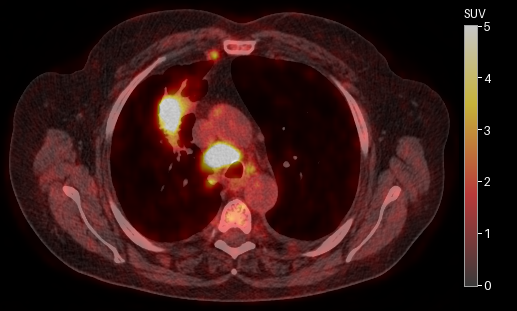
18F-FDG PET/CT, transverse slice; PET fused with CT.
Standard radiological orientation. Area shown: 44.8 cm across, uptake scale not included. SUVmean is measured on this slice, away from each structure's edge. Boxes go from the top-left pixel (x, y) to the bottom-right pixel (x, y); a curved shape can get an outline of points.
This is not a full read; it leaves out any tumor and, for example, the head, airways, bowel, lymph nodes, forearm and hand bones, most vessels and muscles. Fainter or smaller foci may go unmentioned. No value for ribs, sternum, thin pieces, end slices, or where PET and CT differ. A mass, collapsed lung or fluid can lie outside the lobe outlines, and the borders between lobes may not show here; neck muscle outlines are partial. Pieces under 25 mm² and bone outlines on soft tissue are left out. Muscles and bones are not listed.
Chest.
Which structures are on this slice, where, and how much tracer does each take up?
Outlined structures:
- Lower lobe of the left lung: (267, 207) to (338, 238); mean SUV 0.3
- Upper lobe of the left lung: (232, 56) to (358, 220); mean SUV 0.3
- Upper lobe of the right lung: (111, 62) to (220, 240); mean SUV 0.5
- Aorta: (210, 105) to (252, 146) and (244, 175) to (278, 211); mean SUV 1.4
A focus of increased uptake lies in the chest, near the midline, next to the upper lobe of the right lung and the aorta, at (202, 142) to (241, 171); peak above the display maximum of SUV 5. A focus of increased uptake lies in the right lung field, in or next to the upper lobe of the right lung, at (158, 95) to (186, 138); peak above the display maximum of SUV 5. There is a focus of increased uptake in the right lung field, in or next to the upper lobe of the right lung (SUV up to 3.8 here), at (208, 179) to (214, 184).